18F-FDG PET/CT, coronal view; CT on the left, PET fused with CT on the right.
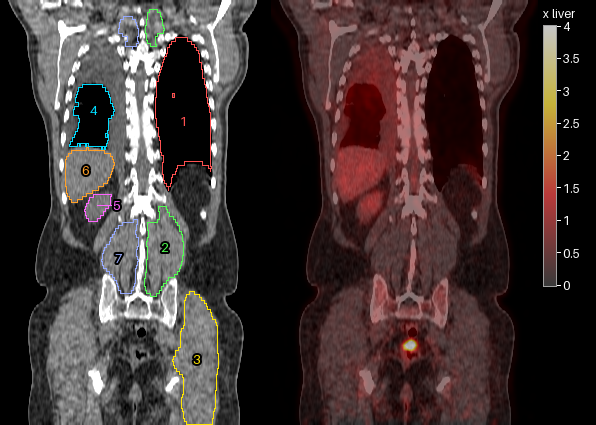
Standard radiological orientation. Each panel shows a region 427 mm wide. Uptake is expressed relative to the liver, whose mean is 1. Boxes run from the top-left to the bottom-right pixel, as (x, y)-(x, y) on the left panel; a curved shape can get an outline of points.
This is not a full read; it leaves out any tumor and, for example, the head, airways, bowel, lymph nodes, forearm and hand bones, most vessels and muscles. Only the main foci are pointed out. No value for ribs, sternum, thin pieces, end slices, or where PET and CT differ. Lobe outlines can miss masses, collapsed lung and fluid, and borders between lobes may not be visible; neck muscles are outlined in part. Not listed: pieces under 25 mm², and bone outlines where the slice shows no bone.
The plane lies in the back part of the trunk.
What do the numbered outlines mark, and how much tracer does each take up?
1: left lower lobe, mean uptake 0.2 times the liver's
2: left deep back muscles, mean uptake 0.3 times the liver's
3: left gluteus maximus, mean uptake 0.3 times the liver's
4: right lower lobe, mean uptake 0.8 times the liver's
5: right kidney, mean uptake 1.1 times the liver's
6: liver, mean uptake on this slice 1.0 times the whole liver's mean
7: right deep back muscles, mean uptake 0.3 times the liver's
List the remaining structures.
Right gluteus maximus: (48, 287)-(96, 424); mean uptake 0.3 times the liver's
Left ilium: (161, 278)-(176, 327); mean uptake 0.7 times the liver's
Left ischium: (166, 375)-(178, 390)
Right ilium: (99, 275)-(116, 321); mean uptake 0.8 times the liver's
Right ischium: (88, 369)-(103, 393)
Sacrum: (110, 287)-(165, 321); mean uptake 0.6 times the liver's
Right clavicle: (65, 0)-(80, 5)
Left scapula: outline (222, 0) (230, 0) (230, 2) (223, 18) (219, 19) (212, 31) (218, 56) (218, 80) (215, 83) (213, 75) (216, 71) (216, 53) (210, 31) (207, 27) (199, 27) (198, 24) (194, 24) (191, 19) (194, 19) (195, 22) (202, 22) (203, 25) (212, 25) (216, 21)
Right scapula: outline (58, 22) (64, 22) (67, 28) (78, 28) (79, 25) (83, 25) (83, 30) (76, 30) (75, 33) (70, 33) (69, 36) (65, 37) (65, 40) (61, 44) (61, 52) (58, 59) (58, 108) (56, 108) (55, 100) (58, 86) (58, 59) (60, 46) and (41, 0)-(61, 8); mean uptake 0.4 times the liver's
Vertebrae (parts of 17 levels): (136, 9)-(140, 11) and (140, 19)-(143, 24) and (140, 31)-(144, 36) and (158, 34)-(163, 43) and (136, 41)-(148, 52) and (124, 50)-(159, 65) and (131, 62)-(136, 71) and (145, 62)-(152, 74) and (129, 81)-(134, 96) and (145, 81)-(147, 90) and (129, 97)-(136, 111) and (143, 97)-(148, 111) and (129, 112)-(150, 130) and (130, 131)-(140, 149) and (143, 131)-(151, 146) and (130, 150)-(136, 161) and (147, 150)-(154, 161) and (131, 169)-(136, 183) and (149, 169)-(155, 180) and (124, 187)-(165, 215) and (131, 206)-(133, 218) and (151, 209)-(155, 218) and (139, 219)-(144, 233) and (140, 241)-(144, 258) and (139, 256)-(143, 271) and (137, 272)-(141, 283); mean uptake 0.6 times the liver's
Right ribs: (98, 31)-(104, 33) and (109, 34)-(119, 43) and (78, 47)-(87, 55) and (117, 47)-(124, 55) and (124, 59)-(128, 71) and (73, 62)-(79, 71) and (125, 75)-(130, 86) and (68, 78)-(73, 86) and (65, 91)-(70, 102) and (126, 94)-(128, 102) and (64, 112)-(67, 121) and (127, 128)-(128, 133) and (61, 131)-(64, 146) and (125, 153)-(128, 161) and (60, 159)-(62, 171) and (125, 178)-(130, 183) and (62, 194)-(65, 202)
Left ribs: (166, 31)-(176, 40) and (194, 34)-(203, 43) and (160, 50)-(165, 55) and (202, 50)-(207, 58) and (154, 62)-(160, 71) and (204, 66)-(210, 74) and (150, 75)-(155, 86) and (206, 81)-(212, 90) and (149, 91)-(153, 102) and (209, 97)-(213, 108) and (150, 109)-(152, 118) and (211, 119)-(215, 130) and (151, 125)-(155, 136) and (212, 144)-(215, 155) and (154, 150)-(159, 158) and (157, 172)-(162, 183) and (212, 178)-(215, 186) and (201, 212)-(205, 218)
Further areas of uptake in the abdomen or pelvis: (132, 341)-(146, 349); peak above 4 times the liver's mean, the top of the scale.